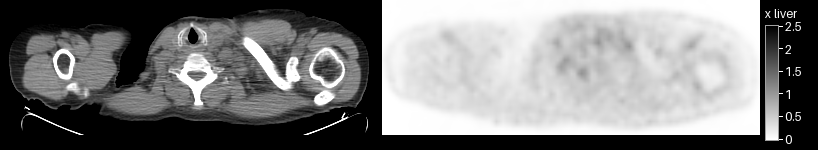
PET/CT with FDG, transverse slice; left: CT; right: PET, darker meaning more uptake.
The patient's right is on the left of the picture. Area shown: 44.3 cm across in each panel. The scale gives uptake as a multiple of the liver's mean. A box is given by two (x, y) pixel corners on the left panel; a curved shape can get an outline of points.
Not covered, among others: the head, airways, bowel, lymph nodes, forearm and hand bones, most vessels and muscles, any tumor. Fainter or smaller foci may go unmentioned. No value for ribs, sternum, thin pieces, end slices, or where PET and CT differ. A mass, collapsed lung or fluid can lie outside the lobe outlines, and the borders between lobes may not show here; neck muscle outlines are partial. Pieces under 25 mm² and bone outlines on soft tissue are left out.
The slice passes through the thoracic inlet.
Left deep back muscles (202, 83)-(224, 104): mean uptake 0.5 times the liver's. Right deep back muscles, (166, 81)-(190, 102), mean uptake 0.4 times the liver's. Left clavicle: outline (245, 39) (254, 42) (276, 71) (294, 83) (292, 88) (285, 91) (275, 84) (245, 45). The left humerus is at (309, 48)-(344, 88), mean uptake 0.3 times the liver's. Right humerus, (53, 48)-(73, 78), mean uptake 0.3 times the liver's. The left scapula is at (285, 58)-(300, 82) and (315, 88)-(334, 103). The right scapula is at (69, 84)-(74, 88). The vertebrae (parts of two levels) are at (190, 54)-(200, 57) and outline (201, 58) (223, 69) (200, 90) (201, 103) (195, 104) (193, 90) (169, 69).